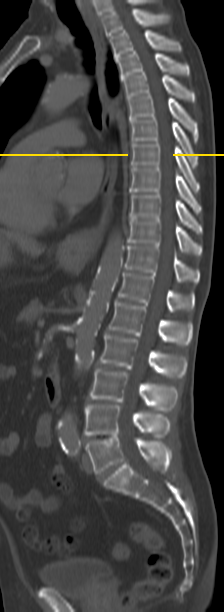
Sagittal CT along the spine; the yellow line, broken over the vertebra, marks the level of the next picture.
Level: T7.
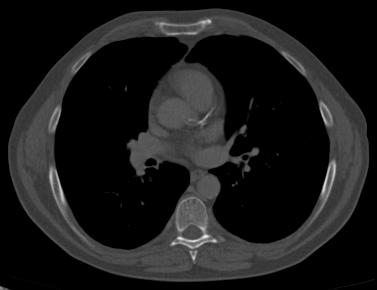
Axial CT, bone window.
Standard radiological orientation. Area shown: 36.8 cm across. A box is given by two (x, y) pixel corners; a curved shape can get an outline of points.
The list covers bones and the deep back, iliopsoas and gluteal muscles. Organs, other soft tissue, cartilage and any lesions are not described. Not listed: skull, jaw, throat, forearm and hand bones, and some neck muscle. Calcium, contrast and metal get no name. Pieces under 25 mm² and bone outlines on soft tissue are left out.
Part of T6: (189, 250)-(196, 259). The T7 vertebra is at (171, 197)-(217, 248). Left 5th rib: (283, 52)-(305, 75). The left 6th rib is at (320, 103)-(331, 126). Left 7th rib at outline (332, 160) (334, 161) (334, 177) (330, 191) (324, 205) (308, 226) (320, 206) (321, 189). The right 5th rib is at (71, 53)-(90, 74). Right 6th rib: (49, 106)-(60, 132). Right 7th rib at outline (51, 167) (56, 170) (59, 178) (66, 216) (88, 242) (78, 236) (67, 223) (55, 200) (49, 177). Sternum: (161, 21)-(202, 35). Left deep back muscles at (200, 246)-(242, 265). The right deep back muscles are at (148, 247)-(188, 266).